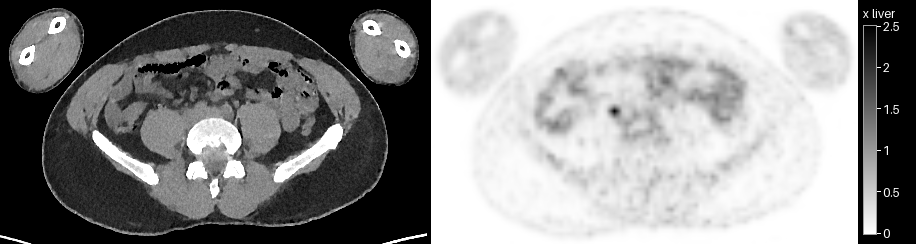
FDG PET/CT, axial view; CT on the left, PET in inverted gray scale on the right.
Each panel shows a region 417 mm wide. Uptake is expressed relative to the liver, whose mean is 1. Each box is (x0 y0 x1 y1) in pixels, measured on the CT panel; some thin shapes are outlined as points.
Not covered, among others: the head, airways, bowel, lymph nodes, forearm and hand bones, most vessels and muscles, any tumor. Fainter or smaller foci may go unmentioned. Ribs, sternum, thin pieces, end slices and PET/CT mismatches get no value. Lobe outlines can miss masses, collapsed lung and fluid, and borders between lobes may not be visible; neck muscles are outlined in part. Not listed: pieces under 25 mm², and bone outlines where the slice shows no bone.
Lower abdomen, at the iliac crests.
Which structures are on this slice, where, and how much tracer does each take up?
Structures:
- Left iliac artery: (222 104 233 115)
- Right iliac artery: (194 102 206 112)
- Left iliac vein: (201 107 229 116)
- Right iliac vein: (184 108 200 124)
- Left paraspinal muscles: (222 170 272 215); about 0.3 x liver
- Right paraspinal muscles: (159 170 209 215); about 0.3 x liver
- Left gluteus medius: (305 156 326 172)
- Right gluteus medius: (110 161 135 180)
- Left psoas muscle: (239 105 278 152); about 0.2 x liver
- Right psoas muscle: (142 110 186 155); about 0.2 x liver
- Left iliac bone: outline 337,123 342,126 343,134 336,148 317,155 290,177 275,183 278,167 307,152 329,127; about 0.4 x liver
- Right iliac bone: outline 94,129 123,155 151,167 158,178 156,185 149,185 102,151 91,138; about 0.4 x liver
- Vertebrae (parts of two levels): (186 118 241 152) and (228 161 244 177) and (186 163 202 178) and (192 169 207 178) and (225 169 237 177) and (211 181 218 195); about 0.7 x liver